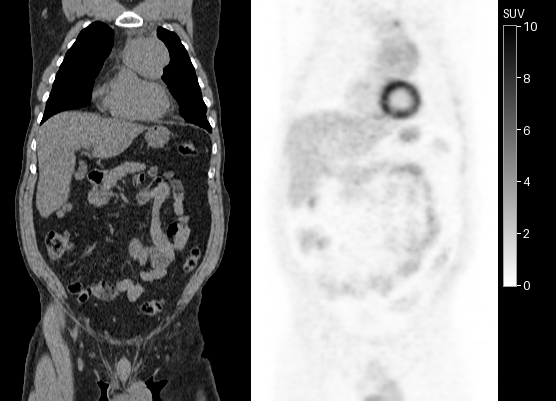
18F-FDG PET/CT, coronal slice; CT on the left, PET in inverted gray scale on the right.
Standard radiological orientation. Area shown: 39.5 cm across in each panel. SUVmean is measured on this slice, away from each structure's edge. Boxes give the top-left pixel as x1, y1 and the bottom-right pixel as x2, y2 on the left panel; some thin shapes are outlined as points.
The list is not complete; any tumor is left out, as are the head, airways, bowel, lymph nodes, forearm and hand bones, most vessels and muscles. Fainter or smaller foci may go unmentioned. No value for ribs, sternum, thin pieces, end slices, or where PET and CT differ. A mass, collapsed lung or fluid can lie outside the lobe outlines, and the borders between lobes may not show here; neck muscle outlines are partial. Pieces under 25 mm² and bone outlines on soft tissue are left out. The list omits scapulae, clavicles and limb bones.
The plane lies in the middle of the trunk.
Outlined structures:
- Gallbladder: x1=75 y1=171 x2=82 y2=177
- Liver: x1=34 y1=109 x2=145 y2=214; SUVmean 1.9
- Left lower lobe: x1=202 y1=124 x2=211 y2=132
- Right middle lobe: x1=42 y1=73 x2=94 y2=119; SUVmean 0.4
- Left upper lobe: x1=157 y1=26 x2=209 y2=125; SUVmean 0.5
- Right upper lobe: x1=55 y1=21 x2=112 y2=76; SUVmean 0.5
- Pancreas: outline 126,161 145,165 145,170 123,175 115,182 115,185 107,189 110,191 110,196 107,197 105,203 100,203 99,205 90,203 88,201 90,189 99,187 103,183 103,176; SUVmean 1.7
- Stomach: x1=146 y1=126 x2=171 y2=149; SUVmean 2.5
- Myocardium: x1=130 y1=81 x2=170 y2=121; SUVmean 6.6
- Right atrium: x1=90 y1=84 x2=107 y2=110; SUVmean 1.2
- Left ventricle: x1=139 y1=86 x2=165 y2=115; SUVmean 3.0
- Right ventricle: x1=106 y1=67 x2=140 y2=119; SUVmean 1.9
- Right iliac or femoral artery: x1=73 y1=328 x2=75 y2=336
- Portal and splenic vein: x1=85 y1=146 x2=89 y2=147
- Right iliopsoas: x1=52 y1=311 x2=61 y2=329
- Sternum: x1=116 y1=11 x2=141 y2=27
- Right ribs: x1=84 y1=22 x2=89 y2=27 and x1=68 y1=39 x2=74 y2=48 and x1=56 y1=56 x2=62 y2=65 and x1=49 y1=75 x2=53 y2=81 and x1=42 y1=92 x2=48 y2=100 and x1=38 y1=112 x2=41 y2=123 and x1=31 y1=139 x2=35 y2=149 and x1=30 y1=165 x2=35 y2=173
- Left ribs: x1=163 y1=24 x2=171 y2=31 and x1=181 y1=41 x2=186 y2=50 and x1=190 y1=58 x2=196 y2=68 and x1=197 y1=79 x2=203 y2=87 and x1=204 y1=97 x2=209 y2=106 and x1=209 y1=118 x2=214 y2=126 and x1=213 y1=144 x2=215 y2=155 and x1=208 y1=169 x2=214 y2=177
There is a focus of increased uptake in the chest, left of the midline, next to the sternum (peak SUV 4.1 in this picture), at x1=142 y1=21 x2=148 y2=27. Focal uptake in the chest, left of the midline, at x1=131 y1=43 x2=165 y2=66: peak SUV 3.4 in this picture. Focal uptake in the chest, left of the midline, at x1=150 y1=67 x2=156 y2=72: peak SUV 2.8 in this picture.